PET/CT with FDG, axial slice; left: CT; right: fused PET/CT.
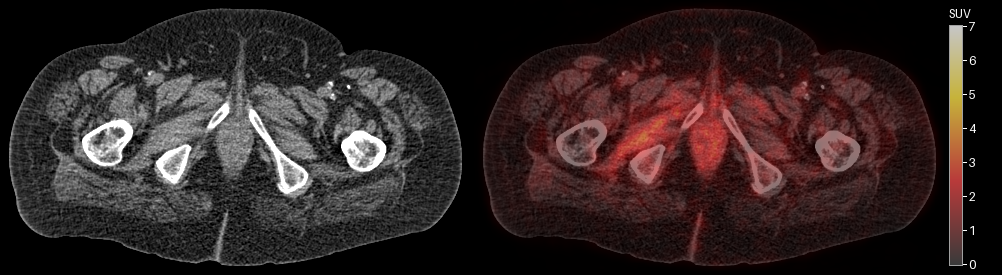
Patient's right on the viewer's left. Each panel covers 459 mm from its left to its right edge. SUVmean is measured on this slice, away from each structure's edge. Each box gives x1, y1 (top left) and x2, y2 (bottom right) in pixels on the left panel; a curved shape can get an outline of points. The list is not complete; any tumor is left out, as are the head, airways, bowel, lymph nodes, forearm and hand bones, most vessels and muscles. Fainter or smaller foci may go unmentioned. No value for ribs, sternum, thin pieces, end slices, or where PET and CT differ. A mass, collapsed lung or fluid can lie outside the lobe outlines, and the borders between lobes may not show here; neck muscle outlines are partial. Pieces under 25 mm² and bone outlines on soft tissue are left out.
The slice passes through the pelvis.
Left gluteus maximus x1=254 y1=177 x2=399 y2=228: mean SUV 0.5. Right gluteus maximus x1=60 y1=165 x2=208 y2=221: mean SUV 0.6. The left iliopsoas muscle is at x1=343 y1=109 x2=359 y2=130, mean SUV 0.8. Right iliopsoas muscle x1=111 y1=88 x2=136 y2=116: mean SUV 0.9. Left ischiopubic ramus and ischium, outline 246,108 256,112 278,150 307,172 307,181 295,193 283,193 277,185 280,177 276,162 249,121, mean SUV 1.1. Right ischium x1=157 y1=145 x2=190 y2=184: mean SUV 1.4. Right pubis: x1=206 y1=102 x2=228 y2=131. Left femur, x1=341 y1=131 x2=385 y2=171, mean SUV 0.8. Right femur, x1=82 y1=119 x2=132 y2=165, mean SUV 0.7.